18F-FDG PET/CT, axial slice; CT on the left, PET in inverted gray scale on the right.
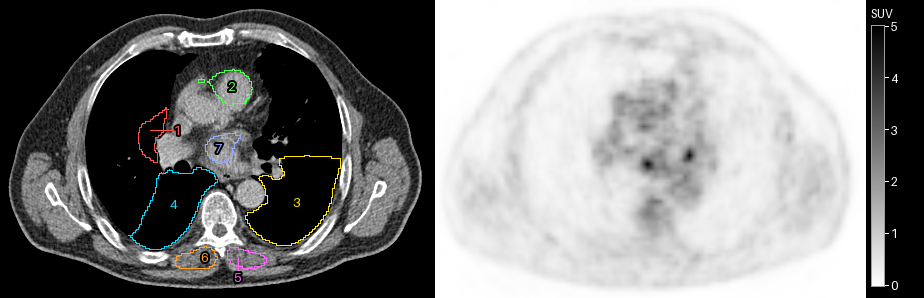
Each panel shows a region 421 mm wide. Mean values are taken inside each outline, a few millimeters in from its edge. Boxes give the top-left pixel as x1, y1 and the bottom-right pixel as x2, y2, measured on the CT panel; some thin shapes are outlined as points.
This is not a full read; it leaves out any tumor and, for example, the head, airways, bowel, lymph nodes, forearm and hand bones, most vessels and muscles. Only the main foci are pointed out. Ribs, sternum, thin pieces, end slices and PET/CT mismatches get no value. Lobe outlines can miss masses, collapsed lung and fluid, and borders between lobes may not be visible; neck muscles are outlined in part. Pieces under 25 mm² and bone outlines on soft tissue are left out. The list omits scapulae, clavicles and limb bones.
Thoracic level.
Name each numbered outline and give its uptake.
1: right middle lobe
2: right ventricle, SUVmean 1.4
3: left lower lobe, SUVmean 0.4
4: right lower lobe, SUVmean 0.5
5: left deep back muscles, SUVmean 0.8
6: right deep back muscles, SUVmean 0.8
7: left atrium, SUVmean 1.8
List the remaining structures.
Left upper lobe: x1=253 y1=44 x2=340 y2=158; SUVmean 0.5
Right upper lobe: x1=85 y1=50 x2=192 y2=234; SUVmean 0.3
Right atrium: x1=176 y1=89 x2=189 y2=111
Aorta: x1=184 y1=96 x2=218 y2=123 and x1=235 y1=178 x2=264 y2=208; SUVmean 1.8
Pulmonary artery: x1=161 y1=147 x2=189 y2=165 and x1=230 y1=104 x2=241 y2=108; SUVmean 1.6
Sternum: x1=190 y1=32 x2=222 y2=45
Vertebrae (parts of two levels): x1=190 y1=192 x2=243 y2=249 and x1=215 y1=247 x2=224 y2=255; SUVmean 1.9
Right ribs: outline 132,47 131,51 137,54 127,58 107,75 95,95 94,102 88,106 88,101 99,78 and x1=78 y1=169 x2=91 y2=206 and x1=98 y1=220 x2=123 y2=248 and x1=141 y1=252 x2=168 y2=262
Left ribs: x1=276 y1=35 x2=308 y2=57 and x1=338 y1=96 x2=351 y2=142 and x1=339 y1=156 x2=351 y2=199 and outline 330,220 334,221 331,228 314,248 300,254 293,254
A focus of increased uptake lies in the chest, left of the midline, next to the left upper lobe, at x1=250 y1=150 x2=257 y2=160; peak SUV 4.9 in this picture. Focal uptake in the chest, near the midline, next to the left atrium and the right lower lobe, at x1=208 y1=162 x2=217 y2=169: peak SUV 4.8 in this picture.